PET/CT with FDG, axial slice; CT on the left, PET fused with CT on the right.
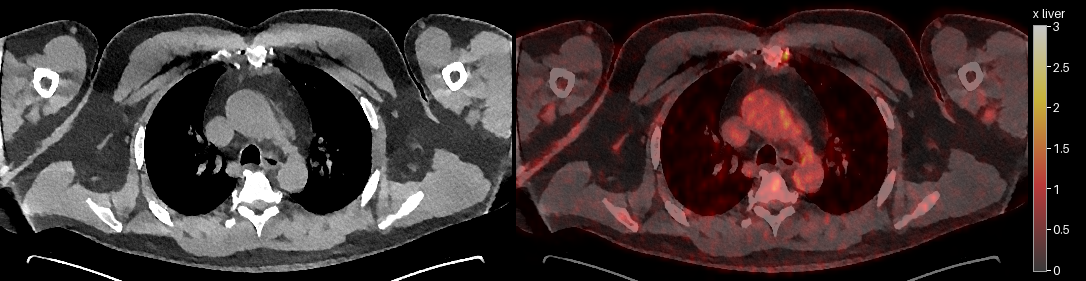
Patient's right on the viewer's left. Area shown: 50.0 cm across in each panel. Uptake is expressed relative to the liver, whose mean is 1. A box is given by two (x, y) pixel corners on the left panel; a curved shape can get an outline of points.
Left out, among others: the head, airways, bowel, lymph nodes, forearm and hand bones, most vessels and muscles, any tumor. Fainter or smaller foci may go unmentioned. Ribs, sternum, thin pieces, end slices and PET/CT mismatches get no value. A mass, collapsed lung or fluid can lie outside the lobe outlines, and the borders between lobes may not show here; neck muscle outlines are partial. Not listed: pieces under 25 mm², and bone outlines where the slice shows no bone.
Thoracic level.
[{"structure": "left lower lobe", "location": "(293, 189)-(349, 214)"}, {"structure": "right lower lobe", "location": "(163, 187)-(232, 216)", "uptake": "mean uptake 0.4 times the liver's"}, {"structure": "left upper lobe", "location": "(281, 63)-(372, 202)", "uptake": "mean uptake 0.2 times the liver's"}, {"structure": "right upper lobe", "location": "(144, 63)-(235, 200)", "uptake": "mean uptake 0.3 times the liver's"}, {"structure": "aorta", "location": "(226, 91)-(274, 134) and (278, 155)-(307, 193)", "uptake": "mean uptake 0.9 times the liver's"}, {"structure": "left deep back muscles", "location": "(264, 218)-(302, 241)", "uptake": "mean uptake 0.3 times the liver's"}, {"structure": "right deep back muscles", "location": "(212, 221)-(254, 246)", "uptake": "mean uptake 0.3 times the liver's"}, {"structure": "left humerus", "location": "(444, 60)-(467, 90)", "uptake": "mean uptake 0.3 times the liver's"}, {"structure": "right humerus", "location": "(32, 66)-(57, 96)", "uptake": "mean uptake 0.3 times the liver's"}, {"structure": "left scapula", "location": "outline (418, 192) (423, 194) (423, 199) (412, 211) (381, 228) (381, 224) (387, 218) (397, 213) (405, 201)", "uptake": "mean uptake 0.7 times the liver's"}, {"structure": "right scapula", "location": "outline (89, 200) (96, 206) (106, 207) (112, 213) (112, 216) (120, 223) (119, 231) (107, 225) (93, 211) (89, 205)", "uptake": "mean uptake 0.8 times the liver's"}, {"structure": "sternum", "location": "(240, 45)-(269, 66)"}, {"structure": "vertebrae (parts of two levels)", "location": "(239, 174)-(275, 202) and (239, 206)-(252, 214) and (264, 207)-(275, 214) and (241, 209)-(277, 237) and (224, 218)-(235, 228)", "uptake": "mean uptake 0.9 times the liver's"}, {"structure": "right ribs", "location": "(135, 124)-(143, 166) and (229, 193)-(236, 209) and (147, 199)-(170, 225)"}, {"structure": "left ribs", "location": "(360, 96)-(377, 124) and (363, 169)-(379, 205)"}]